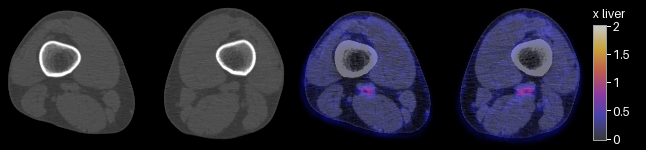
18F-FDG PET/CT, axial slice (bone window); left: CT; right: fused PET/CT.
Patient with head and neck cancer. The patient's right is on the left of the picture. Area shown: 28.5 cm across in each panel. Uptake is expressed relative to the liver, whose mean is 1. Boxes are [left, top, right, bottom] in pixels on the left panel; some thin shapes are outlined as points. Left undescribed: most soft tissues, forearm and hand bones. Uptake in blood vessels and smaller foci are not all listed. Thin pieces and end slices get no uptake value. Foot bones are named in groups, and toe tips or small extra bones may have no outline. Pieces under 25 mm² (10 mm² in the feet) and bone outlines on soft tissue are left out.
Thigh level.
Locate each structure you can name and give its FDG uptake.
Anatomy and uptake:
Left femur: [215, 39, 256, 76]; mean uptake 0.1 times the liver's
Right femur: [38, 40, 81, 77]; mean uptake 0.1 times the liver's